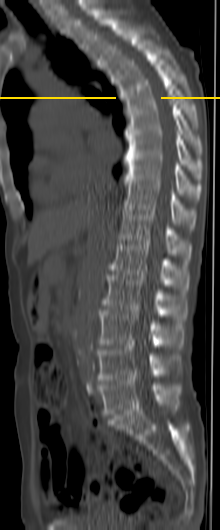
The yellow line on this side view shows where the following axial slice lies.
The slice is at T7.
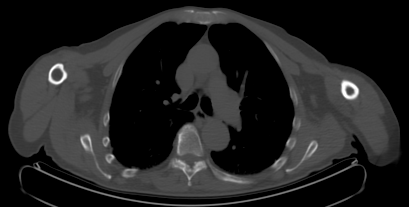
CT, axial slice, bone window.
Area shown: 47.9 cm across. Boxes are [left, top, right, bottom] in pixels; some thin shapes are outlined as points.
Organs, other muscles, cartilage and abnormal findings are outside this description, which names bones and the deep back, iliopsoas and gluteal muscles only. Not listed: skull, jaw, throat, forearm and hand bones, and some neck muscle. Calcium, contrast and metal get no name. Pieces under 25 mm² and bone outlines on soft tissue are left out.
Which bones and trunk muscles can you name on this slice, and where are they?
[{"structure": "T7 vertebra", "location": "[177, 127, 202, 155] and [174, 162, 205, 180]"}, {"structure": "part of T8", "location": "[194, 161, 204, 167]"}, {"structure": "left 3rd rib", "location": "[266, 44, 279, 63]"}, {"structure": "left 4th rib", "location": "[290, 88, 297, 104]"}, {"structure": "left 5th rib", "location": "[293, 118, 300, 129]"}, {"structure": "left 6th rib", "location": "[286, 138, 295, 149]"}, {"structure": "left 7th rib", "location": "[271, 157, 286, 170]"}, {"structure": "left 8th rib", "location": "outline 206,159 219,171 238,178 252,180 252,182 239,183 223,180 214,174"}, {"structure": "right 3rd rib", "location": "[113, 64, 122, 87]"}, {"structure": "right 4th rib", "location": "[104, 113, 108, 126]"}, {"structure": "right 5th rib", "location": "[103, 137, 108, 146]"}, {"structure": "right 6th rib", "location": "[105, 154, 113, 163]"}, {"structure": "right 7th rib", "location": "[122, 169, 137, 177]"}, {"structure": "sternum", "location": "[187, 12, 215, 23]"}, {"structure": "left humerus", "location": "[341, 79, 358, 100]"}, {"structure": "right humerus", "location": "[48, 63, 67, 84]"}, {"structure": "left scapula", "location": "[286, 140, 317, 171]"}, {"structure": "right scapula", "location": "outline 86,133 90,136 92,149 99,167 110,175 109,178 101,172 92,155 83,147 81,136"}, {"structure": "left deep back muscles", "location": "[194, 171, 219, 187]"}, {"structure": "right deep back muscles", "location": "[159, 170, 185, 186]"}]